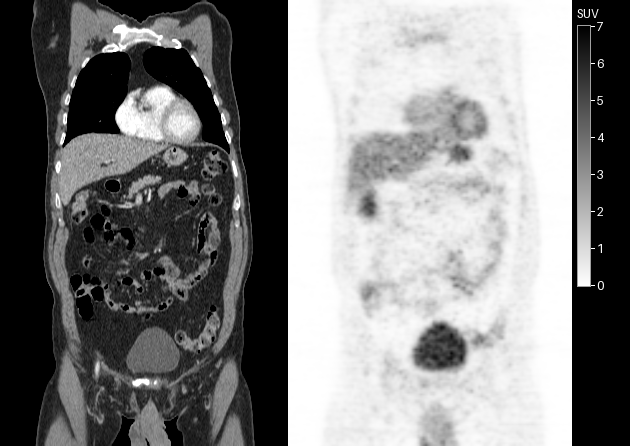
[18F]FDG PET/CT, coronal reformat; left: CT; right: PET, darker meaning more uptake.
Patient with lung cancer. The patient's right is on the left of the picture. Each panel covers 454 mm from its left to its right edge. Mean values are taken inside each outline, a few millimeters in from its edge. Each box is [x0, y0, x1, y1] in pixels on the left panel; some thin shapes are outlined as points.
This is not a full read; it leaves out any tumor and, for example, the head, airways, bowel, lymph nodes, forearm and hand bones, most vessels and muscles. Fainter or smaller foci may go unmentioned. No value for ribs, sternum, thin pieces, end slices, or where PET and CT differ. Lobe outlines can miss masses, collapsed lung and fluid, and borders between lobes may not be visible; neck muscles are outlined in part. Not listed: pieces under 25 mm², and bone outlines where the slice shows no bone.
The plane lies in the front part of the trunk.
| Structure | Location | Uptake |
|---|---|---|
| urinary bladder | [127, 332, 178, 370] | peak SUV 6.7 in this picture |
| liver | [59, 133, 166, 205] | SUVmean 2.8 |
| left lower lobe | [222, 146, 228, 151] | - |
| right middle lobe | [64, 92, 125, 143] | SUVmean 0.5, well below the liver |
| left upper lobe | outline 154,47 182,49 187,52 193,65 199,69 206,82 206,87 220,116 220,126 227,145 219,145 218,143 204,140 202,138 204,126 202,125 201,116 190,99 168,83 158,80 146,70 143,65 143,56 | SUVmean 0.5, well below the liver |
| right upper lobe | [71, 52, 128, 98] | SUVmean 0.3, well below the liver |
| pancreas | [127, 176, 161, 198] | SUVmean 1.5, below the liver |
| stomach | [163, 146, 187, 166] | SUVmean 3.4, above the liver |
| myocardium | [158, 99, 201, 145] | SUVmean 3.0, similar to the liver |
| right atrium | [115, 94, 142, 134] | SUVmean 2.1, below the liver |
| left ventricle | [169, 105, 195, 140] | SUVmean 2.6, similar to the liver |
| right ventricle | [134, 86, 176, 143] | SUVmean 2.2, below the liver |
| right external iliac or femoral artery | [94, 362, 98, 374] | - |
| portal and splenic vein | [104, 159, 110, 164] | - |
| right pubic bone near the pubic tubercle | [132, 379, 147, 385] | - |
| sternum | [114, 24, 161, 48] | - |
| right ribs | [102, 47, 106, 51] and [82, 58, 88, 66] and [70, 77, 76, 87] and [65, 96, 69, 104] and [63, 114, 65, 125] and [60, 133, 65, 143] and [55, 161, 59, 171] and [55, 193, 59, 205] | - |
| left ribs | [191, 56, 197, 66] and [205, 77, 209, 87] and [213, 96, 218, 106] and [221, 114, 225, 125] and [225, 131, 230, 143] and [232, 161, 236, 175] and [235, 195, 239, 201] | - |
On PET there is increased uptake at [127, 324, 176, 368], in or next to the urinary bladder (peak SUV 6.7 in this picture).
Further areas of uptake in the abdomen or pelvis: [76, 197, 85, 213]; peak SUV 5.3 in this picture.